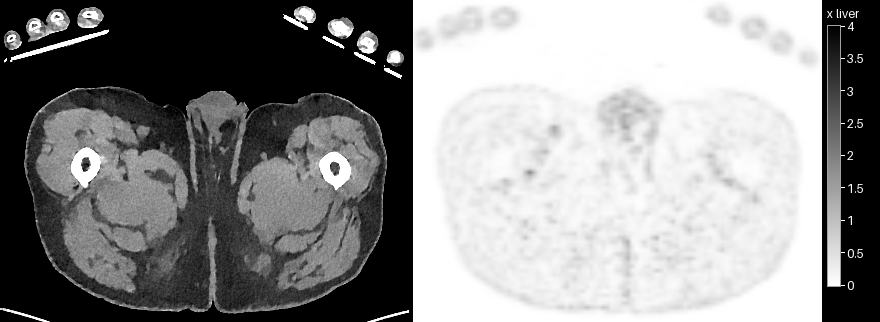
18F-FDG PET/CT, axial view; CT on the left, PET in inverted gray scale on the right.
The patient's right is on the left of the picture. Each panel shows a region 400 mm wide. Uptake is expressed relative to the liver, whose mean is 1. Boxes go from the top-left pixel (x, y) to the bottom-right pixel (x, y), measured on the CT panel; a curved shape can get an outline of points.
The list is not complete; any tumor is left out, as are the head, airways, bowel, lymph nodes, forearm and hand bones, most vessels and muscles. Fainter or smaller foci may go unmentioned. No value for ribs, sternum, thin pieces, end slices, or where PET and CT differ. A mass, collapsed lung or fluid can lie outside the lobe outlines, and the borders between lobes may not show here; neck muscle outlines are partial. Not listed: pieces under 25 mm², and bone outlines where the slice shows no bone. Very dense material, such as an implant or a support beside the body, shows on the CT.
Level of the upper thighs, below the pelvic bones.
Outlined structures:
Left gluteus maximus: (288, 213) to (353, 279); about 0.2 x liver
Right gluteus maximus: (67, 216) to (130, 282); about 0.2 x liver
Left femur: (318, 150) to (351, 187); about 0.1 x liver
Right femur: (71, 145) to (101, 186); about 0.1 x liver